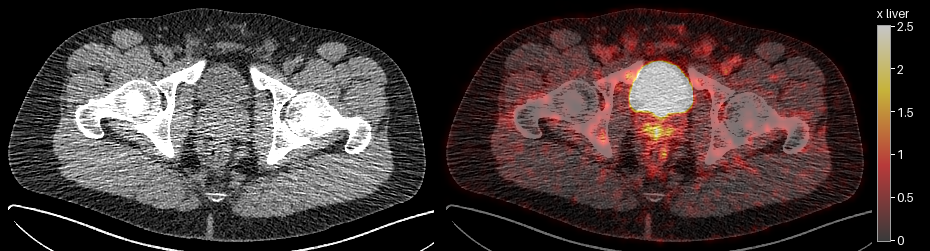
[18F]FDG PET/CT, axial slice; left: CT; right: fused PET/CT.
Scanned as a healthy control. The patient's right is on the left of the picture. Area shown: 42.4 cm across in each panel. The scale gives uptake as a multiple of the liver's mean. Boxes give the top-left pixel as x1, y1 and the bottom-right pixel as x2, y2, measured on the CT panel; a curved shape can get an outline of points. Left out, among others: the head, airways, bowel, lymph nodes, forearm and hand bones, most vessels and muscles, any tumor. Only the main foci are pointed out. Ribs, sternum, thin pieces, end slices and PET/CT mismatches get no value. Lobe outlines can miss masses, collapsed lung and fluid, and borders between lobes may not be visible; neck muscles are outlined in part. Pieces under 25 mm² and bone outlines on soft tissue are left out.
The slice passes through the pelvis.
Structures:
Urinary bladder: x1=199 y1=64 x2=249 y2=104; peak above 2.5 times the liver's mean, the top of the scale
Left femoral artery: x1=295 y1=56 x2=303 y2=64
Right femoral artery: x1=155 y1=45 x2=163 y2=53
Left femoral vein: x1=282 y1=59 x2=295 y2=72
Right femoral vein: x1=161 y1=48 x2=172 y2=61
Left gluteus maximus: x1=238 y1=148 x2=388 y2=215; mean uptake 0.2 times the liver's
Right gluteus maximus: x1=59 y1=134 x2=194 y2=209; mean uptake 0.2 times the liver's
Right gluteus medius: x1=70 y1=94 x2=75 y2=104
Left iliopsoas: x1=298 y1=59 x2=337 y2=98; mean uptake 0.2 times the liver's
Right iliopsoas: x1=122 y1=47 x2=155 y2=70; mean uptake 0.2 times the liver's
Left acetabulum, superior pubic ramus and ischium: outline 249,65 295,91 281,105 280,118 309,139 272,164 267,162 267,156 273,138 273,96 268,89 258,89 253,84 247,69; mean uptake 0.5 times the liver's
Right acetabulum, superior pubic ramus and ischium: outline 202,59 208,62 200,78 192,84 184,82 175,90 174,112 169,125 174,155 165,156 135,125 167,107 167,97 156,82; mean uptake 0.6 times the liver's
Coccyx or lowest sacrum: x1=212 y1=193 x2=224 y2=201
Left femur: x1=287 y1=92 x2=371 y2=153; mean uptake 0.2 times the liver's
Right femur: x1=75 y1=80 x2=159 y2=138; mean uptake 0.2 times the liver's
Further areas of uptake in the abdomen or pelvis: x1=216 y1=128 x2=220 y2=136; peak uptake 2.4 times the liver's mean.